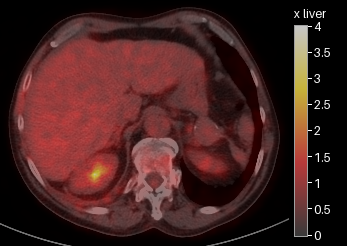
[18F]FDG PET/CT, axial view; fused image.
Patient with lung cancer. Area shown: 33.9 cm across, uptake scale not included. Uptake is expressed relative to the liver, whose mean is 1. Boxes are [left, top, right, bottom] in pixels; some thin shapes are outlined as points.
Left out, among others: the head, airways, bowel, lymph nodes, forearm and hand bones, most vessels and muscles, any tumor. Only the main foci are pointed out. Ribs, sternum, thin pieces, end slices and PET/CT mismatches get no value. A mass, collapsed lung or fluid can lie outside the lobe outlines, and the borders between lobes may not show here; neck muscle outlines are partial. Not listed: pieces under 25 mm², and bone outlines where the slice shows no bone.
Lower chest and upper abdomen.
| Structure | Location | Uptake |
|---|---|---|
| right adrenal gland | [107, 126, 123, 146] | - |
| left kidney | [190, 152, 222, 171] | - |
| right kidney | [71, 154, 117, 193] | mean uptake 1.6 times the liver's |
| liver | [25, 39, 203, 179] | here 1.0 times the whole liver's mean |
| left lower lobe | [181, 163, 253, 205] and outline 218,52 238,54 247,67 258,107 258,111 253,113 254,121 248,98 223,64 and [250, 127, 261, 164] | mean uptake 0.2 times the liver's |
| left upper lobe | [213, 38, 236, 53] | - |
| stomach | [167, 74, 207, 116] | mean uptake 0.7 times the liver's |
| aorta | [144, 115, 170, 137] | mean uptake 0.7 times the liver's |
| inferior vena cava | [113, 108, 130, 124] | - |
| left deep back muscles | [162, 202, 203, 226] | mean uptake 0.3 times the liver's |
| right deep back muscles | [101, 202, 147, 225] | mean uptake 0.4 times the liver's |
| vertebrae (parts of two levels) | [134, 147, 173, 201] and [142, 193, 166, 218] | mean uptake 1.0 times the liver's |
| right ribs | [23, 74, 30, 90] and [18, 116, 22, 131] and [28, 159, 43, 185] and [124, 180, 135, 192] and [87, 208, 108, 213] | - |
| left ribs | [251, 70, 257, 85] and [260, 108, 264, 122] and [255, 150, 263, 173] and [174, 172, 179, 186] and [199, 207, 217, 213] | - |
Increased uptake in or close to the right kidney lies at [90, 166, 104, 180]; peak uptake 3.4 times the liver's mean.